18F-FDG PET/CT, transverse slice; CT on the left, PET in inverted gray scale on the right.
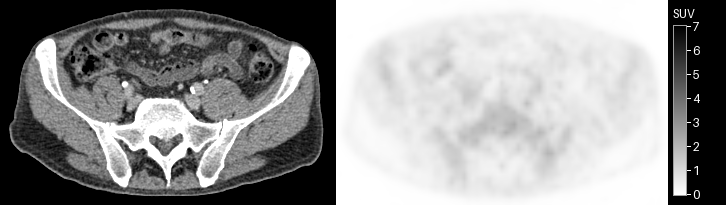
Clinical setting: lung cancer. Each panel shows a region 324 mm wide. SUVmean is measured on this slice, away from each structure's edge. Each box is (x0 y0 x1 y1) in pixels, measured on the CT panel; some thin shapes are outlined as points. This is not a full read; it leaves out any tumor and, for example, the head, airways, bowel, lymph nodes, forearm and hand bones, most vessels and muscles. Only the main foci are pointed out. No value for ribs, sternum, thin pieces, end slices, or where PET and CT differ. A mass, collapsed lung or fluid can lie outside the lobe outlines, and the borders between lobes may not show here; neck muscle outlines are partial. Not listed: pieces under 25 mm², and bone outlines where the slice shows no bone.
The slice passes through the pelvis.
[{"structure": "left iliac artery", "location": "(190 83 203 95)"}, {"structure": "right iliac artery", "location": "(122 82 132 98)"}, {"structure": "left iliac vein", "location": "(185 94 200 108)"}, {"structure": "right iliac vein", "location": "(127 97 137 110)"}, {"structure": "left deep back muscles", "location": "(173 162 195 188)", "uptake": "SUVmean 0.6"}, {"structure": "right deep back muscles", "location": "(133 163 161 188)", "uptake": "SUVmean 0.5"}, {"structure": "left gluteus maximus", "location": "(225 157 264 176)", "uptake": "SUVmean 0.5"}, {"structure": "right gluteus maximus", "location": "(65 152 104 176)", "uptake": "SUVmean 0.5"}, {"structure": "left gluteus medius", "location": "outline 304,82 310,85 310,101 303,124 277,144 243,158 231,158 231,149 244,131 289,102", "uptake": "SUVmean 0.6"}, {"structure": "right gluteus medius", "location": "outline 30,82 40,86 56,105 97,139 103,158 91,158 71,147 34,116 28,96", "uptake": "SUVmean 0.6"}, {"structure": "left iliopsoas", "location": "(201 72 283 116)", "uptake": "SUVmean 0.7"}, {"structure": "right iliopsoas", "location": "(59 71 123 119)", "uptake": "SUVmean 0.8"}, {"structure": "left ilium", "location": "outline 291,46 300,46 309,56 294,90 237,132 217,178 204,187 196,173 204,152 221,135 224,120 244,119 278,95", "uptake": "SUVmean 1.2"}, {"structure": "right ilium", "location": "outline 45,39 52,39 55,43 56,78 63,95 91,119 109,123 110,136 129,163 130,176 126,185 118,184 111,176 96,131 45,85 36,56 37,46", "uptake": "SUVmean 1.2"}, {"structure": "sacrum", "location": "(110 99 221 176)", "uptake": "SUVmean 1.6"}]